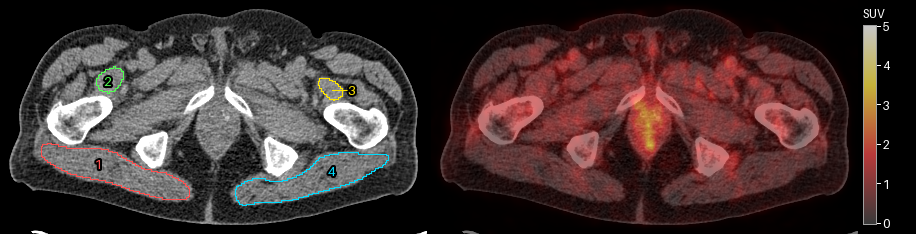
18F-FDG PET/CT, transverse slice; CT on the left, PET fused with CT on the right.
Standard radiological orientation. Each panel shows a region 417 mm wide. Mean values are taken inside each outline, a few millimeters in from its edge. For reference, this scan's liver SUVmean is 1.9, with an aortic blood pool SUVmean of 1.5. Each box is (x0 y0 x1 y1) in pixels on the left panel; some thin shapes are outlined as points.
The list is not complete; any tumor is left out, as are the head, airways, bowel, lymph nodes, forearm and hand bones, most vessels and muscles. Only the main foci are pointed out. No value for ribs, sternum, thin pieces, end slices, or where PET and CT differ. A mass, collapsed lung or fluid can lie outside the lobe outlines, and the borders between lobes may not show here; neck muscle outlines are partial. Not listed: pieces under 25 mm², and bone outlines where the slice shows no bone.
Pelvic level.
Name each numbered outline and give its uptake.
1: right gluteus maximus, mean SUV 0.6
2: right iliopsoas muscle, mean SUV 1.0
3: left iliopsoas muscle, mean SUV 1.2
4: left gluteus maximus, mean SUV 0.6
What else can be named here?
Left ischium: (264 137 297 176); mean SUV 1.1
Left pubis: outline 226,84 245,101 252,119 239,113 227,99 224,93; mean SUV 1.2
Right ischium: (136 132 168 167); mean SUV 0.9
Right pubis: (184 84 212 113)
Left femur: (323 102 387 149); mean SUV 0.9
Right femur: (47 95 112 144); mean SUV 1.1